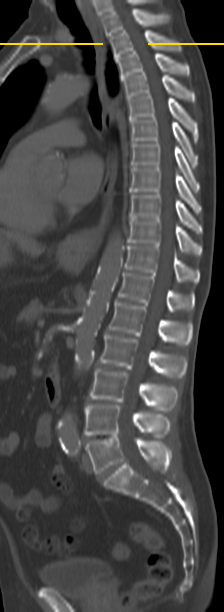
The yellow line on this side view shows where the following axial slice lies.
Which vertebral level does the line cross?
The slice is at T2.
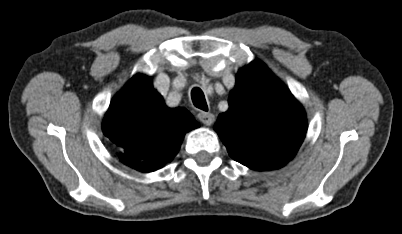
Transverse CT slice, soft-tissue window.
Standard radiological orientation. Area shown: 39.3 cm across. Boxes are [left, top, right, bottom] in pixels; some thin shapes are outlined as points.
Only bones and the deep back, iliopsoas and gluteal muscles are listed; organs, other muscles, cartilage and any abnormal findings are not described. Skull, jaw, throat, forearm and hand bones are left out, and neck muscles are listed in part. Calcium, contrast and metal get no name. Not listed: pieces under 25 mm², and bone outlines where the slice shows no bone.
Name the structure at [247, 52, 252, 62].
Left rib 1.
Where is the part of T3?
At [221, 167, 237, 179] and [175, 171, 185, 180].
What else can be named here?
Right rib 2: [93, 92, 109, 114]
Right scapula: outline 50,124 64,129 66,154 83,179 102,196 120,200 121,208 93,195 78,200 71,194 79,179 64,157 61,141 48,132
Left clavicle: [214, 60, 225, 70]
Left scapula: outline 350,130 356,132 357,138 344,145 338,164 323,184 323,192 331,198 322,205 303,203 285,214 285,204 305,199 318,187 338,159 341,134
Left paraspinal muscles: [210, 174, 237, 196]
Right paraspinal muscles: [172, 172, 198, 196]
Right clavicle: [166, 54, 185, 65]
Sternum: [162, 36, 232, 57]
Left rib 2: [287, 80, 308, 102]
Right rib 3: outline 89,132 108,152 109,165 122,174 143,180 150,172 176,164 171,177 141,182 116,173 96,156 90,145
Right rib 1: [132, 56, 155, 74]
Left rib 3: [307, 114, 320, 143] and [230, 161, 248, 174]
T2: [186, 127, 218, 153] and outline 184,161 195,163 199,167 209,166 212,161 213,163 220,161 218,166 209,172 206,180 208,196 204,197 201,180